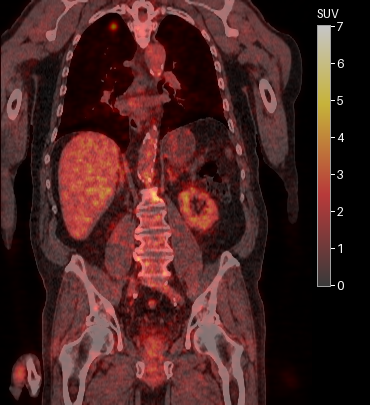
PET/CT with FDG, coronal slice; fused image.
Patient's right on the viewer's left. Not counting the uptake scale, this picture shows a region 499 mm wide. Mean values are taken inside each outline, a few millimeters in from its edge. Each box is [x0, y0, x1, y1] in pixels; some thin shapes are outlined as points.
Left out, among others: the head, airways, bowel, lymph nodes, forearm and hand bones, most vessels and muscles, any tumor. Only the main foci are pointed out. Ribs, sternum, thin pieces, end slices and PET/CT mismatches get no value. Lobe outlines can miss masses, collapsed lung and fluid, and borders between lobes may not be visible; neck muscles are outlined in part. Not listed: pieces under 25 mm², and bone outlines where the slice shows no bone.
The plane lies in the middle of the trunk.
| Structure | Location | Uptake |
|---|---|---|
| left adrenal gland | [167, 171, 176, 185] | - |
| right adrenal gland | [116, 167, 123, 194] | - |
| left kidney | [178, 187, 217, 230] | SUVmean about 3.0 |
| liver | [58, 131, 117, 239] | SUVmean about 2.5 |
| left lower lobe | [160, 81, 226, 138] | SUVmean about 0.6 |
| right lower lobe | [56, 90, 128, 151] and [127, 75, 131, 80] | SUVmean about 0.6 |
| right middle lobe | [65, 90, 98, 100] | - |
| left upper lobe | [155, 15, 217, 89] | SUVmean about 0.5 |
| right upper lobe | [66, 13, 135, 91] | SUVmean about 0.5 |
| pancreas | [191, 174, 194, 181] | - |
| spleen | [226, 150, 231, 156] | - |
| stomach | [162, 127, 194, 164] | SUVmean about 1.4 |
| left atrium | [126, 97, 147, 113] | - |
| aorta | [136, 127, 157, 185] and [144, 45, 165, 80] | SUVmean about 2.1 |
| left iliac vein | outline 161,283 168,283 175,291 179,292 184,303 179,305 170,293 157,290 155,287 | SUVmean about 2.2 |
| right iliac vein | [127, 274, 135, 295] | - |
| portal and splenic vein | [188, 159, 201, 173] | - |
| pulmonary artery | [163, 71, 179, 87] | - |
| left deep back muscles | [152, 0, 162, 3] | - |
| right deep back muscles | [126, 0, 132, 1] | - |
| left gluteus medius | [227, 266, 249, 335] | SUVmean about 0.8 |
| right gluteus medius | [51, 274, 76, 344] | SUVmean about 0.8 |
| left gluteus minimus | [216, 285, 238, 336] | SUVmean about 1.0 |
| right gluteus minimus | [66, 283, 89, 338] | SUVmean about 0.8 |
| left iliopsoas | [167, 199, 215, 299] | SUVmean about 1.1 |
| right iliopsoas | [86, 214, 134, 303] | SUVmean about 1.2 |
| left ilium and acetabulum | outline 224,251 229,251 231,256 239,262 239,265 232,265 229,271 221,277 215,292 215,312 217,313 219,327 202,327 194,335 191,333 189,336 189,348 186,348 186,328 190,320 192,306 197,296 205,290 218,273 221,255 | SUVmean about 1.1 |
| left inferior pubic (ischiopubic) ramus | [163, 360, 171, 378] | - |
| right ilium and acetabulum | outline 76,253 81,257 89,280 96,290 106,298 114,311 121,337 120,350 117,348 117,339 114,335 110,335 104,329 89,329 86,323 86,317 90,314 88,294 79,277 71,271 65,271 66,264 72,255 | SUVmean about 1.1 |
| right inferior pubic (ischiopubic) ramus | [136, 362, 143, 378] | - |
| left femur | [193, 324, 243, 404] | SUVmean about 0.7 |
| right femur | [59, 324, 113, 404] | SUVmean about 0.7 |
| left humerus | [260, 79, 275, 113] | SUVmean about 0.9 |
| right humerus | [7, 88, 20, 119] | SUVmean about 0.8 |
| left scapula | outline 185,0 197,2 198,4 199,2 211,9 220,9 224,5 224,0 233,0 226,17 226,23 237,30 237,35 225,35 223,22 212,10 205,6 187,3 | SUVmean about 1.3 |
| right scapula | outline 60,0 87,1 78,1 67,9 57,21 54,38 49,40 46,32 54,29 58,17 65,8 | SUVmean about 1.1 |
| vertebrae (parts of 8 levels) | [131, 0, 153, 10] and outline 122,6 126,6 129,9 137,9 137,18 140,22 146,20 147,9 149,11 152,9 156,11 158,7 162,8 150,19 151,23 147,23 146,25 136,23 133,25 132,22 134,19 131,13 and [133, 26, 151, 40] and [138, 41, 146, 46] and [139, 191, 163, 207] and [135, 210, 168, 231] and [135, 234, 171, 250] and [133, 253, 172, 275] | SUVmean about 2.3 |
| right ribs | [112, 6, 124, 14] and [89, 11, 103, 21] and [128, 22, 131, 29] and [72, 36, 79, 44] and [66, 51, 71, 61] and [62, 67, 67, 76] and [60, 86, 65, 95] and [56, 105, 62, 115] and [51, 129, 56, 141] and [45, 156, 48, 164] and [46, 180, 48, 188] and [52, 204, 55, 213] | - |
| left ribs | outline 164,7 165,9 166,7 171,7 172,9 182,11 194,23 185,20 177,14 161,12 and [152, 22, 156, 29] and [202, 32, 209, 40] and [210, 47, 215, 55] and [214, 62, 219, 72] and [218, 79, 223, 89] and [222, 99, 228, 111] and [228, 120, 232, 132] and [236, 146, 241, 155] and [241, 171, 243, 179] and [240, 193, 243, 201] | - |
On PET there is increased uptake at [185, 195, 186, 200], in or next to the left kidney (peak SUV 4.2 in this picture).
There is a focus of increased uptake in the right lung field, in or next to the right upper lobe (peak SUV 4.6 in this picture), at [111, 24, 115, 29].